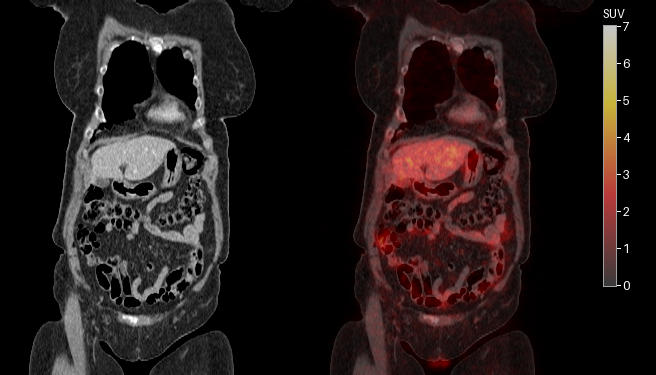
PET/CT with FDG, coronal slice; left: CT; right: fused PET/CT.
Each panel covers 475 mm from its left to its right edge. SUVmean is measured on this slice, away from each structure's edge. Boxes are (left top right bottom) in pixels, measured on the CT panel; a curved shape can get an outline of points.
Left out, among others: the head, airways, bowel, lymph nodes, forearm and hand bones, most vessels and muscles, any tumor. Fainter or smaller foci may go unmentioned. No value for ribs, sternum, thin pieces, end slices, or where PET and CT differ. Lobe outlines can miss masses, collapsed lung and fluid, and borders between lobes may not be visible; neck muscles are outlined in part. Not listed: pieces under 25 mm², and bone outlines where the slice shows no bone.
The plane lies in the front part of the trunk.
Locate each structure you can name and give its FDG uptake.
[{"structure": "gallbladder", "location": "(94 176 108 186)", "uptake": "SUVmean 2.2"}, {"structure": "liver", "location": "(90 135 174 183)", "uptake": "SUVmean 2.4"}, {"structure": "right middle lobe", "location": "(100 96 144 128)", "uptake": "SUVmean 0.3"}, {"structure": "left upper lobe", "location": "(157 49 195 108)", "uptake": "SUVmean 0.5"}, {"structure": "right upper lobe", "location": "(103 41 152 96)", "uptake": "SUVmean 0.4"}, {"structure": "stomach", "location": "(112 180 156 198) and (160 148 181 186)", "uptake": "SUVmean 1.5"}, {"structure": "right ventricle", "location": "(149 97 184 123)", "uptake": "SUVmean 1.0"}, {"structure": "right pubic bone near the pubic tubercle", "location": "(123 315 137 321)"}, {"structure": "sternum", "location": "(150 37 162 51)"}, {"structure": "right ribs", "location": "(107 41 117 48) and (100 67 106 72) and (98 88 103 95) and (96 109 105 121)"}, {"structure": "left ribs", "location": "(192 77 196 83) and (194 99 200 108) and (199 120 203 125)"}]